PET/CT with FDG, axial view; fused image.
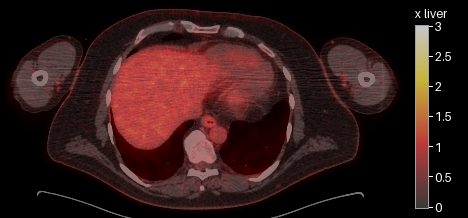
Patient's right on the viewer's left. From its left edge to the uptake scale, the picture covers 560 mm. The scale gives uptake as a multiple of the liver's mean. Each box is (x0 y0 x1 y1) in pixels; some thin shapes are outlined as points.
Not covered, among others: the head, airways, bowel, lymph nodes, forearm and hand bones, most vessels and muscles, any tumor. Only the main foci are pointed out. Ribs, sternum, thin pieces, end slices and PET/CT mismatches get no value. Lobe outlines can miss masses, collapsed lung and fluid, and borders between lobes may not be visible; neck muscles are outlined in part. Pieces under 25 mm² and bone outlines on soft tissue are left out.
Lower chest and upper abdomen.
Liver, (112 50 206 146), mean uptake on this slice 1.1 times the whole liver's mean. Left lower lobe, (219 113 286 175), mean uptake 0.3 times the liver's. Right lower lobe (112 119 192 180): mean uptake 0.4 times the liver's. The right middle lobe is at (163 34 182 41) and (129 50 137 54). Left upper lobe: (271 100 287 121). Myocardium, (230 61 273 107), mean uptake 0.5 times the liver's. The left ventricle is at (257 69 264 76). The right ventricle is at (209 45 258 79), mean uptake 0.6 times the liver's. Aorta (209 126 226 144): mean uptake 0.8 times the liver's. Inferior vena cava (182 103 202 119): mean uptake 0.8 times the liver's. Left deep back muscles (206 177 244 190): mean uptake 0.3 times the liver's. Right deep back muscles, (163 177 198 193), mean uptake 0.3 times the liver's. Left humerus, (358 72 374 86), mean uptake 0.2 times the liver's. The right humerus is at (31 70 48 86), mean uptake 0.2 times the liver's. Sternum at (191 24 217 32). Vertebra (187 136 214 163) and (187 169 217 179): mean uptake 0.5 times the liver's. The right ribs are at (135 31 142 43) and (114 57 120 73) and (106 90 110 106) and (108 123 113 144) and (120 164 150 186). Left ribs at (259 44 274 56) and (284 67 289 79) and (289 95 293 108) and (287 123 290 141) and (249 162 277 180).